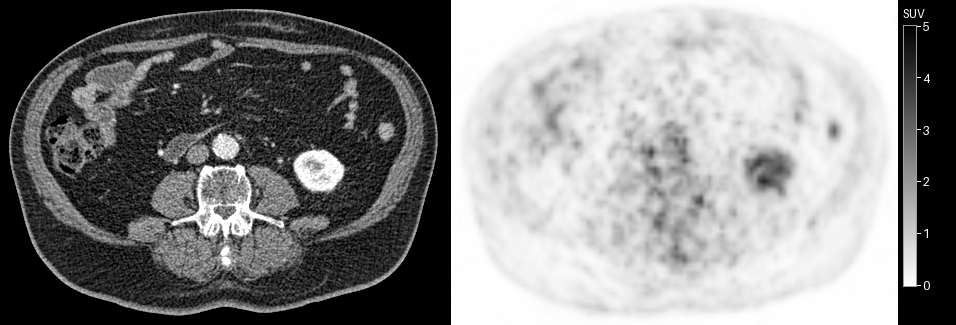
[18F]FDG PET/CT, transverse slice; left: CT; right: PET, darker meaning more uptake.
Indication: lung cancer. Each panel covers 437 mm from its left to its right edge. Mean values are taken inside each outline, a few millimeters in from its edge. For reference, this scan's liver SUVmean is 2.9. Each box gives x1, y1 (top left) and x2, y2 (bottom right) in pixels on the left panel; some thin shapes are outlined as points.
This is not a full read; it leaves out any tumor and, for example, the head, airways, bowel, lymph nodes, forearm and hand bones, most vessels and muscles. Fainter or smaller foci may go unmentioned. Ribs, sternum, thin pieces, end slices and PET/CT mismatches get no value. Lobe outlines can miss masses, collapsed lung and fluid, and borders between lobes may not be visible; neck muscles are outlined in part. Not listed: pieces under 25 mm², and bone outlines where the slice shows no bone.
Abdominal level.
Left kidney, x1=294 y1=149 x2=344 y2=190, mean SUV 2.9, similar to the liver. Aorta x1=212 y1=134 x2=239 y2=159: mean SUV 2.3, below the liver. IVC x1=188 y1=145 x2=208 y2=162: mean SUV 2.6, similar to the liver. The left paraspinal muscles are at x1=235 y1=226 x2=297 y2=276, mean SUV 1.0. The right paraspinal muscles are at x1=155 y1=228 x2=217 y2=279, mean SUV 0.9. Left psoas muscle x1=252 y1=168 x2=294 y2=213: mean SUV 0.9. Right psoas muscle, x1=155 y1=173 x2=193 y2=215, mean SUV 1.1. Vertebrae (parts of two levels) outline 206,167 240,167 251,187 249,209 280,221 283,226 253,218 247,232 242,222 235,218 229,222 226,238 221,222 217,220 209,224 206,233 199,230 194,220 172,224 189,218 199,209 196,188 202,168 and x1=232 y1=221 x2=243 y2=235 and x1=209 y1=222 x2=218 y2=235: mean SUV 1.7.